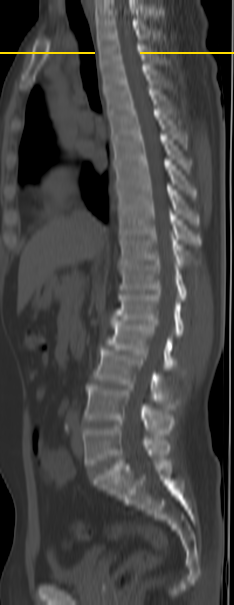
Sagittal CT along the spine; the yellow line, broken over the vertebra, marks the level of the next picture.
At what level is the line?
The line runs through the body of T3.
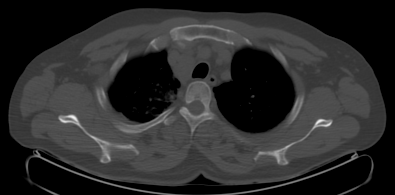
CT, axial slice, bone window.
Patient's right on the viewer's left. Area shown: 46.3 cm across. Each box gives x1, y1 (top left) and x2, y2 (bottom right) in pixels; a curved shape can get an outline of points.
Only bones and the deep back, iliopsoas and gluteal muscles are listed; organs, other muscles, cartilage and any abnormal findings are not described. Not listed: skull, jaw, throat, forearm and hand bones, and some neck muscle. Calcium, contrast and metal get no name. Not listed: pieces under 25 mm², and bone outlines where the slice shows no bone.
[{"structure": "T3", "location": "x1=179 y1=81 x2=215 y2=132"}, {"structure": "part of T4", "location": "x1=164 y1=116 x2=175 y2=124"}, {"structure": "left rib 2", "location": "x1=271 y1=47 x2=286 y2=65"}, {"structure": "left rib 3", "location": "x1=288 y1=96 x2=303 y2=124"}, {"structure": "right rib 1", "location": "x1=148 y1=40 x2=157 y2=49"}, {"structure": "right rib 2", "location": "x1=110 y1=53 x2=125 y2=73"}, {"structure": "right rib 3", "location": "x1=97 y1=88 x2=105 y2=107"}, {"structure": "right rib 4", "location": "outline 173,107 173,110 162,121 141,131 128,132 117,127 120,123 140,125 152,121"}, {"structure": "sternum", "location": "x1=174 y1=24 x2=230 y2=41"}, {"structure": "right clavicle", "location": "x1=177 y1=41 x2=184 y2=46"}, {"structure": "left scapula", "location": "outline 318,118 332,121 329,126 316,127 305,138 291,146 286,152 287,163 281,164 268,154 255,158 259,151 277,149 302,138"}, {"structure": "right scapula", "location": "outline 69,113 76,115 89,133 115,143 130,143 137,152 129,148 112,148 109,160 102,162 101,149 81,128 76,124 60,121 60,115"}, {"structure": "left paraspinal muscles", "location": "x1=197 y1=122 x2=223 y2=146"}, {"structure": "right paraspinal muscles", "location": "x1=160 y1=118 x2=188 y2=147"}]